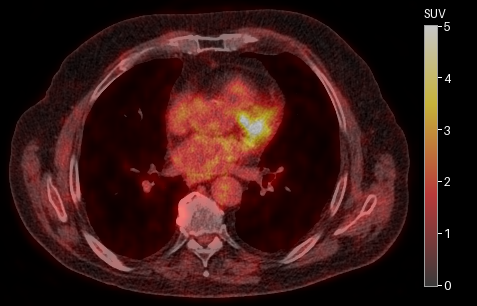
[18F]FDG PET/CT, axial view; fused image.
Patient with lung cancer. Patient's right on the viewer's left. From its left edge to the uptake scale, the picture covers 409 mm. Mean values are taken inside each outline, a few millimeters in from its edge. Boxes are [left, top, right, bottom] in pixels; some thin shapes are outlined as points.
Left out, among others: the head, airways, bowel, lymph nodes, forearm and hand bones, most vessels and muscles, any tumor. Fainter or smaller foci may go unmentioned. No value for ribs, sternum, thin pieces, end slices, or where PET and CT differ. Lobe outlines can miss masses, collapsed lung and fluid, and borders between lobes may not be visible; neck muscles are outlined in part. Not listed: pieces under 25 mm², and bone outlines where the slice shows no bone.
Chest.
[{"structure": "lower lobe of the left lung", "location": "[236, 134, 338, 252]", "uptake": "mean SUV 0.4"}, {"structure": "lower lobe of the right lung", "location": "[80, 148, 186, 258]", "uptake": "mean SUV 0.5"}, {"structure": "middle lobe of the right lung", "location": "[82, 59, 181, 153]", "uptake": "mean SUV 0.4"}, {"structure": "upper lobe of the left lung", "location": "[245, 53, 338, 159]", "uptake": "mean SUV 0.3"}, {"structure": "heart muscle", "location": "[242, 103, 276, 136]", "uptake": "mean SUV 4.0"}, {"structure": "left atrium", "location": "[174, 134, 249, 173]", "uptake": "mean SUV 2.0"}, {"structure": "right atrium", "location": "[167, 88, 190, 130]", "uptake": "mean SUV 1.9"}, {"structure": "right ventricle", "location": "[210, 71, 258, 107]", "uptake": "mean SUV 1.4"}, {"structure": "aorta", "location": "[187, 97, 229, 130] and [211, 176, 243, 206]", "uptake": "mean SUV 1.9"}, {"structure": "left paraspinal muscles", "location": "[211, 253, 252, 275]", "uptake": "mean SUV 0.7"}, {"structure": "right paraspinal muscles", "location": "[162, 254, 200, 276]", "uptake": "mean SUV 0.8"}, {"structure": "left scapula", "location": "[335, 195, 376, 233]"}, {"structure": "right scapula", "location": "[47, 179, 66, 220]", "uptake": "mean SUV 1.3"}, {"structure": "sternum", "location": "[195, 35, 230, 51]"}, {"structure": "vertebrae (parts of two levels)", "location": "[180, 197, 221, 235] and [208, 237, 221, 246] and [188, 240, 198, 246] and [188, 243, 221, 266]"}, {"structure": "right ribs", "location": "outline 125,59 124,72 120,73 95,99 90,101 97,86 and [70, 157, 79, 204] and [172, 231, 185, 251] and outline 85,234 103,245 125,267 132,269 117,269 100,258"}, {"structure": "left ribs", "location": "outline 310,62 323,74 337,97 343,113 346,132 341,129 333,102 and [330, 176, 346, 216] and [223, 229, 236, 246] and outline 314,236 318,236 317,239 306,252 292,261 279,261 294,248"}]